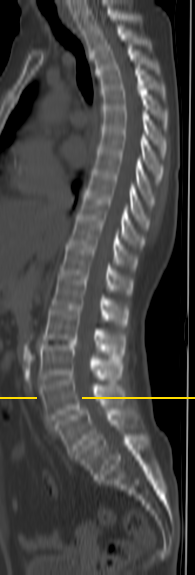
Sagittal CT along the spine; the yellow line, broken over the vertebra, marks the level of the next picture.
The line crosses the L4 vertebral body.
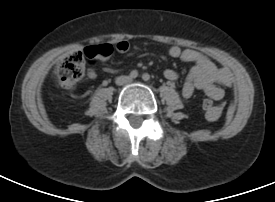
Transverse CT slice, soft-tissue window.
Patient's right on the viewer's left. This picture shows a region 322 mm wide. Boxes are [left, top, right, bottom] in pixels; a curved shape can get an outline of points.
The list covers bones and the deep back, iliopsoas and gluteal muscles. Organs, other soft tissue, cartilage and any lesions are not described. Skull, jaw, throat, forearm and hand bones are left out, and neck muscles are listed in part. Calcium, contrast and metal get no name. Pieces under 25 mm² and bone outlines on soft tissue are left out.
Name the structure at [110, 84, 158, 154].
L4.
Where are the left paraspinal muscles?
At [141, 132, 184, 166].
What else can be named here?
Part of L5: [157, 128, 161, 136]
Left psoas muscle: [159, 85, 180, 119]
Right psoas muscle: [89, 87, 112, 114]
Right paraspinal muscles: [87, 126, 129, 163]